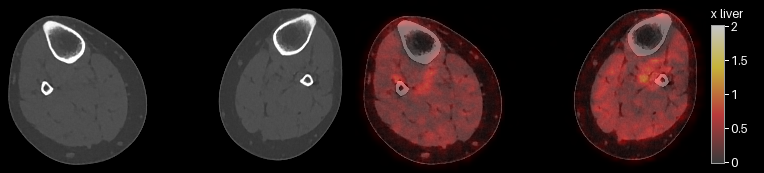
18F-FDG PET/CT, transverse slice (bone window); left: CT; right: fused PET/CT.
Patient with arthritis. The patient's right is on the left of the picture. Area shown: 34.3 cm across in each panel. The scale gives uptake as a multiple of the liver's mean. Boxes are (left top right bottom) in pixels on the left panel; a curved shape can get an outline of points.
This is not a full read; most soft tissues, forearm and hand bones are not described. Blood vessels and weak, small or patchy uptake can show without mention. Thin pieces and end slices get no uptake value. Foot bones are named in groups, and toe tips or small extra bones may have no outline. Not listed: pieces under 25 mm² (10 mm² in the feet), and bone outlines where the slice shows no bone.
Lower legs.
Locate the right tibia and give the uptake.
At (42 19 85 63); mean uptake 0.1 times the liver's.
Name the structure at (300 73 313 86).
Left fibula.
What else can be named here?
Right fibula: (40 81 52 95)
Left tibia: (272 13 316 55); mean uptake 0.1 times the liver's